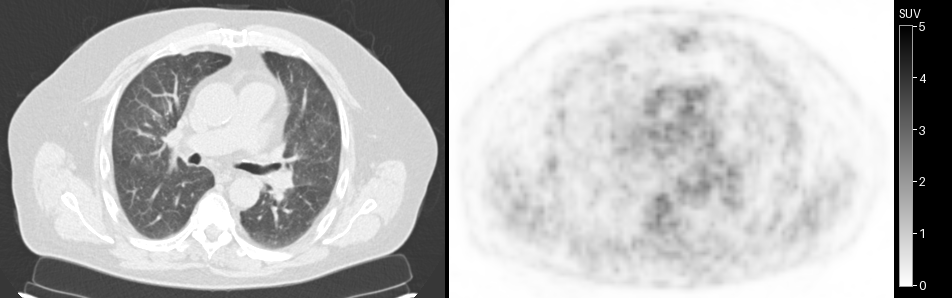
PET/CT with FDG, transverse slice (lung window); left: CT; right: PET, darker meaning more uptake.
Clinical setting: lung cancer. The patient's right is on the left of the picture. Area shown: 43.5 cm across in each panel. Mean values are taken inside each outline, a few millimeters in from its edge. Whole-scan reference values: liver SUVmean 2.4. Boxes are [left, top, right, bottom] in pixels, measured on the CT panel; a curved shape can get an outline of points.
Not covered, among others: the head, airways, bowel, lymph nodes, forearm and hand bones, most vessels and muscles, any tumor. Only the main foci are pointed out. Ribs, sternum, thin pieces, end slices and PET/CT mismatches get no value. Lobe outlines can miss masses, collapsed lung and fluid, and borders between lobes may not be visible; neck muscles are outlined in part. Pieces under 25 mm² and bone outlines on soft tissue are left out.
The slice passes through the chest.
Outlined structures:
- Lower lobe of the left lung: [240, 184, 330, 248]; mean SUV 0.7, well below the liver
- Lower lobe of the right lung: [114, 162, 213, 238]; mean SUV 0.6, well below the liver
- Upper lobe of the left lung: [262, 52, 341, 191]; mean SUV 0.6, well below the liver
- Upper lobe of the right lung: [113, 52, 230, 171] and [176, 158, 182, 163]; mean SUV 0.6, well below the liver
- Aorta: [196, 84, 235, 125] and [230, 176, 259, 208]; mean SUV 1.5, below the liver
- Pulmonary artery: [185, 82, 273, 166] and [276, 173, 289, 186]; mean SUV 1.5, below the liver
- Left paraspinal muscles: [216, 247, 253, 269]; mean SUV 1.0
- Right paraspinal muscles: [173, 244, 204, 262]; mean SUV 0.8
- Left scapula: [324, 199, 375, 242]
- Right scapula: outline 65,193 71,193 75,197 84,220 97,233 109,237 112,241 101,238 85,225 79,215 62,200
- Sternum: [219, 29, 247, 47]
- Vertebrae (parts of two levels): [196, 195, 232, 228] and [193, 226, 205, 238] and [219, 232, 230, 240] and [193, 235, 230, 255] and [179, 243, 187, 249]; mean SUV 2.0
- Right ribs: [150, 50, 167, 60] and [103, 90, 118, 132] and [100, 150, 108, 178] and [103, 192, 116, 222] and outline 193,217 194,229 173,248 148,249 131,242 131,239 171,239 181,233
- Left ribs: [293, 48, 309, 60] and [339, 102, 349, 148] and [336, 172, 347, 198] and [314, 210, 335, 240] and outline 232,224 235,233 249,245 268,252 284,253 287,257 268,260 250,256 231,233